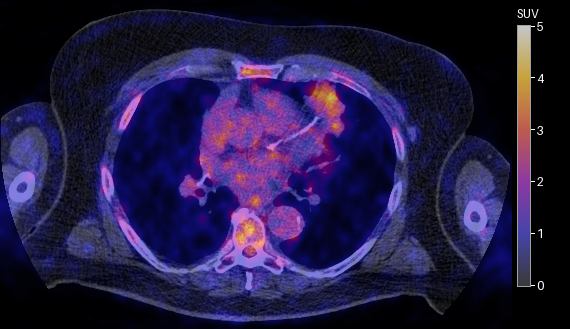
[18F]FDG PET/CT, axial slice; fused image.
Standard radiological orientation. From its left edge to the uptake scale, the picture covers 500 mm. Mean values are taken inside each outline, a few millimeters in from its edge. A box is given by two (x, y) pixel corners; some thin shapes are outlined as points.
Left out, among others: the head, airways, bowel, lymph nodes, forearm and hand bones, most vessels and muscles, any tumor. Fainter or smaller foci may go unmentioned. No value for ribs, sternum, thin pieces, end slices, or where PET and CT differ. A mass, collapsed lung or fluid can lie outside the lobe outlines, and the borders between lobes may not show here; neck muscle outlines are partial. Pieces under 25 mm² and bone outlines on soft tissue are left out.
The slice passes through the chest.
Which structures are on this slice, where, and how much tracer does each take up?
| Structure | Location | Uptake |
|---|---|---|
| left lower lobe | (280, 184)-(388, 268) and (277, 195)-(308, 218) and (291, 182)-(303, 187) and (298, 190)-(305, 195) | SUVmean about 0.5 |
| right lower lobe | (118, 172)-(237, 261) | SUVmean about 0.7 |
| right middle lobe | (114, 110)-(200, 186) | SUVmean about 0.7 |
| left upper lobe | (323, 84)-(394, 198) and (282, 82)-(306, 98) and (291, 176)-(307, 186) and (264, 79)-(282, 87) and (310, 173)-(320, 181) | SUVmean about 0.6 |
| right upper lobe | (117, 79)-(217, 155) and (117, 179)-(130, 189) | SUVmean about 0.7 |
| myocardium | (294, 133)-(322, 163) | - |
| left atrium | (226, 156)-(274, 192) | SUVmean about 1.9 |
| right atrium | (201, 102)-(228, 138) | SUVmean about 1.9 |
| aorta | (226, 108)-(262, 147) and (268, 205)-(303, 240) | SUVmean about 1.9 |
| junction of the right ventricular outflow tract and the main pulmonary artery | (254, 92)-(296, 132) | SUVmean about 1.8 |
| left deep back muscles | (254, 270)-(299, 294) | SUVmean about 0.7 |
| right deep back muscles | (197, 269)-(243, 291) | SUVmean about 0.8 |
| left humerus | (464, 201)-(486, 231) | SUVmean about 1.1 |
| right humerus | (9, 171)-(34, 201) | SUVmean about 1.1 |
| sternum | (240, 63)-(280, 78) | - |
| vertebrae (parts of two levels) | (216, 208)-(282, 272) and (246, 271)-(251, 288) | SUVmean about 2.4 |
| right ribs | (120, 98)-(139, 129) and (101, 168)-(113, 201) and outline (121, 221) (133, 230) (158, 262) (174, 269) (194, 269) (213, 258) (229, 241) (232, 246) (208, 269) (163, 271) (135, 248) (121, 228) | - |
| left ribs | (338, 76)-(370, 97) and (394, 130)-(404, 161) and (388, 182)-(400, 215) and outline (372, 239) (373, 243) (362, 257) (330, 277) (306, 275) (287, 265) (282, 266) (266, 249) (268, 243) (283, 258) (308, 272) (316, 272) (339, 264) | - |
Focal uptake in the chest, left of the midline, at (314, 91)-(335, 105): peak SUV 4.5 in this picture.